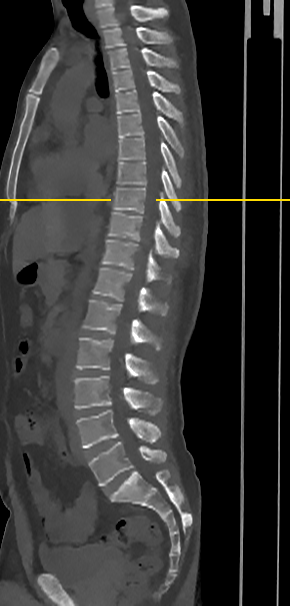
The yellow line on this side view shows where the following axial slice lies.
Level: T9.
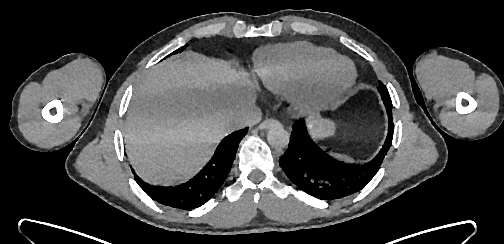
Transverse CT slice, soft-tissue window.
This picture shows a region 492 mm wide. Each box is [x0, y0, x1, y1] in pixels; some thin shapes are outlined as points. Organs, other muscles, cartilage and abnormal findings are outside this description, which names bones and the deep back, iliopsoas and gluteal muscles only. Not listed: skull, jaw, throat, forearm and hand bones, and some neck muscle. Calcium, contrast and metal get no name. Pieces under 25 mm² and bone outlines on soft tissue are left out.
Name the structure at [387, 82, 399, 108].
Left 6th rib.
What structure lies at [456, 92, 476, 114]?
Left humerus.
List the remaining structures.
Right 6th rib: [119, 86, 131, 115]
Left 5th rib: [340, 36, 372, 60]
Right humerus: [41, 100, 63, 122]
Sternum: [245, 24, 274, 36]
Right 9th rib: [188, 199, 217, 217] and [222, 187, 228, 196]
Right 5th rib: [147, 38, 183, 66]
Left deep back muscles: [260, 192, 311, 218]
T9 vertebra: [227, 137, 287, 200]
Left 7th rib: [392, 121, 402, 146]
Right deep back muscles: [212, 192, 252, 220]
Left 9th rib: outline 286,185 319,199 327,203 328,206 318,208 310,205 290,193
Right 7th rib: [115, 130, 123, 160]
Part of T8: [254, 194, 258, 202]
Right 8th rib: [129, 179, 160, 211]
Left 8th rib: [353, 169, 383, 202]